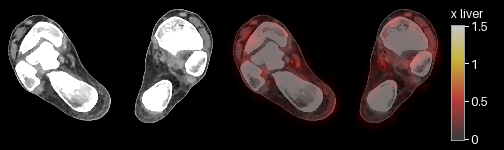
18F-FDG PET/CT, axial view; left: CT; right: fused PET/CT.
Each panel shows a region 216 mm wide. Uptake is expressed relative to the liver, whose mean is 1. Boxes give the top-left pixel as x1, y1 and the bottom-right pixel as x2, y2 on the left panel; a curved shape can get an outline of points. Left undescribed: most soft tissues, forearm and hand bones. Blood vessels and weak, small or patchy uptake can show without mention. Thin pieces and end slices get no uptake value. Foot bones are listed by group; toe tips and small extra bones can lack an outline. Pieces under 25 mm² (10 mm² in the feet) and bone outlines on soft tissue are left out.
Ankle or foot level.
Left fibula, x1=185 y1=50 x2=207 y2=75, mean uptake 0.1 times the liver's. The right fibula is at x1=16 y1=59 x2=39 y2=89, mean uptake 0.1 times the liver's. Left tibia, x1=156 y1=16 x2=202 y2=51, mean uptake 0.1 times the liver's. Right tibia, x1=19 y1=23 x2=63 y2=57, mean uptake 0.1 times the liver's. The left tarsal bones are at x1=142 y1=78 x2=172 y2=112 and x1=165 y1=41 x2=193 y2=66, mean uptake 0.1 times the liver's. The right tarsal bones are at outline 39,39 58,49 60,69 95,90 96,101 89,111 71,108 54,91 47,76 22,58, mean uptake 0.1 times the liver's.